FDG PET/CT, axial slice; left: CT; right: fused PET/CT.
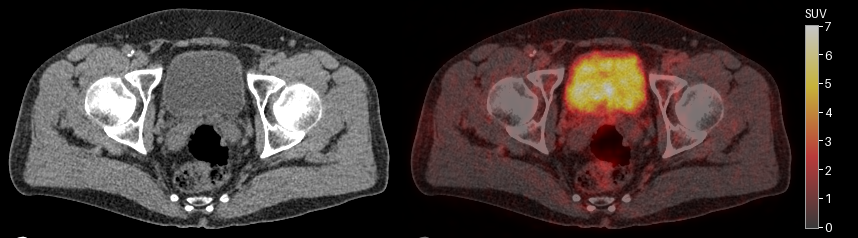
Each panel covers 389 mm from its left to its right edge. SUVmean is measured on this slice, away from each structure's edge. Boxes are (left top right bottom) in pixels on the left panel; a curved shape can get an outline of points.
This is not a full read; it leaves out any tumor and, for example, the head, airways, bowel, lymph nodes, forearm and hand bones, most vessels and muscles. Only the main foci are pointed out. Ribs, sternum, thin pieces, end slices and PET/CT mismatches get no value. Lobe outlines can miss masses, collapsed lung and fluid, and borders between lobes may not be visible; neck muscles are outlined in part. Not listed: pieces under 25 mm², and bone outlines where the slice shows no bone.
Pelvis.
On this slice:
- Urinary bladder: (163 51 244 114); peak above SUV 7, the top of the scale
- Left femoral artery: (275 52 284 60)
- Right femoral artery: (122 44 134 56)
- Left external iliac or femoral vein: (259 57 274 69)
- Right femoral vein: (135 50 147 63)
- Left gluteus maximus: (221 155 372 214); SUVmean 0.4
- Right gluteus maximus: (31 149 175 213); SUVmean 0.4
- Left gluteus medius: (313 101 366 163); SUVmean 0.5
- Right gluteus medius: (31 97 83 156); SUVmean 0.6
- Left gluteus minimus: outline 336,92 341,94 340,123 317,149 307,153 302,149 324,123; SUVmean 0.7
- Right gluteus minimus: (67 114 104 143); SUVmean 0.5
- Left iliopsoas: (272 54 321 79); SUVmean 0.7
- Right iliopsoas: (85 47 129 71); SUVmean 0.5
- Left ilium, acetabulum and superior pubic ramus: (247 72 304 157); SUVmean 0.8
- Right hip bone around the acetabulum: (105 67 161 153); SUVmean 0.8
- Sacrum: (185 197 212 211) and (219 195 227 202) and (170 194 177 200)
- Left femur: (273 83 322 131); SUVmean 0.3
- Right femur: (84 76 135 126); SUVmean 0.3